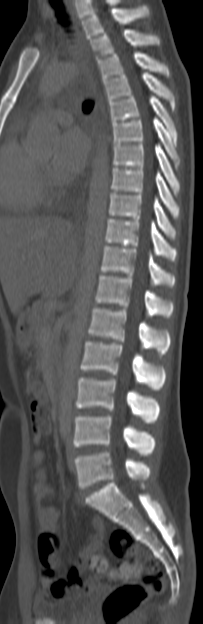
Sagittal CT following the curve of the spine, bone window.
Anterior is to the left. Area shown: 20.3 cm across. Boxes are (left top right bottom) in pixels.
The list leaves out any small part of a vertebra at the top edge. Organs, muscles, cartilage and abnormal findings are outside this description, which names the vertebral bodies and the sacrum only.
Vertebral bodies, top to bottom:
C7: (76 0 92 15) (cut by the top edge)
T1: (84 18 100 35)
T2: (91 38 111 55)
T3: (101 57 122 76)
T4: (106 78 130 98)
T5: (110 99 137 119)
T6: (114 123 141 140)
T7: (114 147 142 164)
T8: (112 171 141 191)
T9: (109 195 140 217)
T10: (106 219 137 242)
T11: (101 246 136 272)
T12: (97 276 131 304)
L1: (91 309 125 338)
L2: (82 342 120 371)
L3: (78 378 114 407)
L4: (75 417 109 443)
L5: (76 453 112 485)
Sacrum and coccyx: (85 480 182 602)